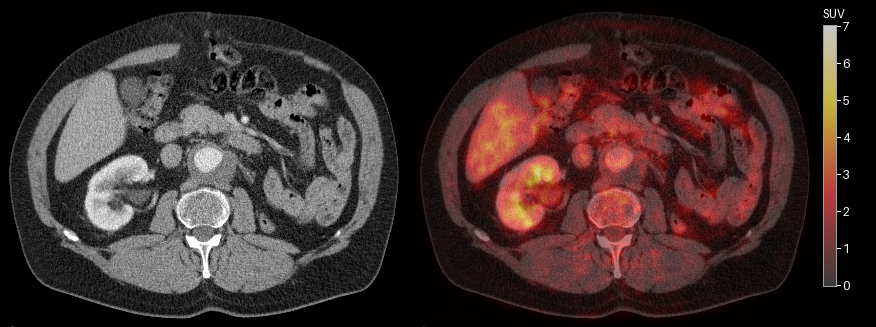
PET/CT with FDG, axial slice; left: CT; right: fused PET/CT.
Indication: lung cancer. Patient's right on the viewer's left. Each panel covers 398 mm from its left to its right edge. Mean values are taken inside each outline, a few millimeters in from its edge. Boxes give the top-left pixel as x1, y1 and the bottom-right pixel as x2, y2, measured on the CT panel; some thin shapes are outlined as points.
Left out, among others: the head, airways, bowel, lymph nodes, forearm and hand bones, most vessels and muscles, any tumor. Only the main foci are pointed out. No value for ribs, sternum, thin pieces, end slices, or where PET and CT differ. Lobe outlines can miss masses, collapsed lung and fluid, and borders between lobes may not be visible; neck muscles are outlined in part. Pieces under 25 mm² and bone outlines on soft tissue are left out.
Abdominal level.
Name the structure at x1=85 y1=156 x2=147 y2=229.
Right kidney, SUVmean 3.2.
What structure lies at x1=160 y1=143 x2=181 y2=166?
Inferior vena cava, SUVmean 2.5.
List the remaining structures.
Aorta: x1=191 y1=143 x2=234 y2=181; SUVmean 1.9
Pancreas: x1=180 y1=105 x2=227 y2=133; SUVmean 1.9
Right rib: x1=63 y1=230 x2=77 y2=239
Right deep back muscles: x1=112 y1=248 x2=199 y2=290; SUVmean 1.0
Left psoas: x1=232 y1=191 x2=253 y2=230; SUVmean 1.0
Gallbladder: x1=120 y1=77 x2=144 y2=102; SUVmean 1.1
Right psoas: x1=151 y1=193 x2=173 y2=233; SUVmean 1.0
Liver: x1=54 y1=73 x2=125 y2=181; SUVmean 2.6
Left deep back muscles: x1=212 y1=243 x2=288 y2=289; SUVmean 0.9
Vertebra: x1=175 y1=188 x2=230 y2=227 and outline 186,236 198,242 208,242 212,237 219,236 216,246 212,246 208,251 208,276 203,276 202,254 196,247 189,246; SUVmean 2.2
Increased uptake in or close to the right kidney lies at x1=108 y1=208 x2=111 y2=215 and x1=123 y1=167 x2=134 y2=180; highest among them: peak SUV 6.5 in this picture.